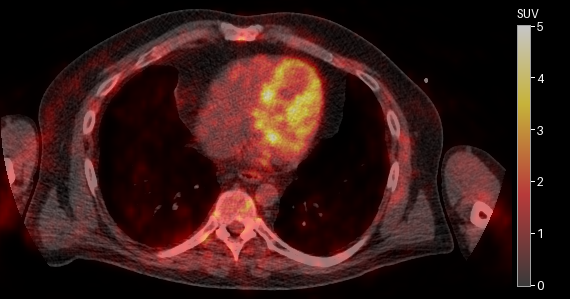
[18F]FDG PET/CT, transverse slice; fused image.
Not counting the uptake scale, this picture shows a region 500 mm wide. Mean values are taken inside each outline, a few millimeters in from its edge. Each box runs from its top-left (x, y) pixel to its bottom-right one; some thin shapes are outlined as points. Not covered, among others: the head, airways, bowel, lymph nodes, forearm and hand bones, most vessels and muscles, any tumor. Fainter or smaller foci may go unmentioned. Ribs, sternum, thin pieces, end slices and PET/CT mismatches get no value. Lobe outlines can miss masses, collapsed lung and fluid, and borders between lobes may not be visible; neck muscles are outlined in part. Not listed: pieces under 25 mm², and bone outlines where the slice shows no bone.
Thoracic level.
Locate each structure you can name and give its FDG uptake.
[{"structure": "left lower lobe", "location": "(274, 135) to (388, 253)", "uptake": "SUVmean 0.2"}, {"structure": "right lower lobe", "location": "(100, 138) to (219, 245)", "uptake": "SUVmean 0.4"}, {"structure": "right middle lobe", "location": "(100, 66) to (190, 147)", "uptake": "SUVmean 0.3"}, {"structure": "left upper lobe", "location": "outline (349, 75) (362, 81) (379, 104) (384, 134) (340, 137) (320, 153) (315, 149) (340, 130)", "uptake": "SUVmean 0.2"}, {"structure": "myocardium", "location": "outline (294, 63) (305, 64) (319, 77) (323, 103) (316, 134) (307, 150) (293, 159) (283, 159) (280, 152) (300, 134) (314, 107) (314, 80) (303, 71) (294, 71) (284, 77) (273, 105) (259, 123) (256, 136) (249, 128) (249, 115) (269, 81)", "uptake": "SUVmean 2.7"}, {"structure": "left atrium", "location": "(248, 140) to (276, 162)"}, {"structure": "right atrium", "location": "(197, 98) to (247, 154)", "uptake": "SUVmean 1.0"}, {"structure": "left ventricle", "location": "(257, 72) to (314, 153)", "uptake": "SUVmean 2.7"}, {"structure": "right ventricle", "location": "(214, 55) to (293, 120)", "uptake": "SUVmean 1.4"}, {"structure": "aorta", "location": "(255, 183) to (279, 207)", "uptake": "SUVmean 1.2"}, {"structure": "inferior vena cava", "location": "(206, 148) to (234, 157)"}, {"structure": "left deep back muscles", "location": "(241, 246) to (287, 271)", "uptake": "SUVmean 1.1"}, {"structure": "right deep back muscles", "location": "(184, 243) to (231, 270)", "uptake": "SUVmean 1.1"}, {"structure": "left humerus", "location": "(471, 201) to (491, 227)", "uptake": "SUVmean 1.4"}, {"structure": "sternum", "location": "(223, 24) to (256, 40)"}, {"structure": "vertebrae (parts of two levels)", "location": "(215, 192) to (227, 216) and (241, 221) to (254, 237) and (217, 226) to (228, 236) and (217, 234) to (250, 257)"}, {"structure": "right ribs", "location": "(135, 54) to (147, 67) and (97, 75) to (117, 96) and (83, 111) to (94, 133) and (86, 160) to (96, 196) and outline (212, 216) (215, 227) (202, 241) (180, 252) (163, 254) (194, 236)"}, {"structure": "left ribs", "location": "(358, 72) to (379, 91) and (388, 112) to (399, 137) and (388, 163) to (397, 191) and outline (259, 219) (280, 241) (309, 257) (330, 258) (348, 251) (360, 241) (362, 244) (334, 264) (308, 264) (271, 248) (255, 228)"}]